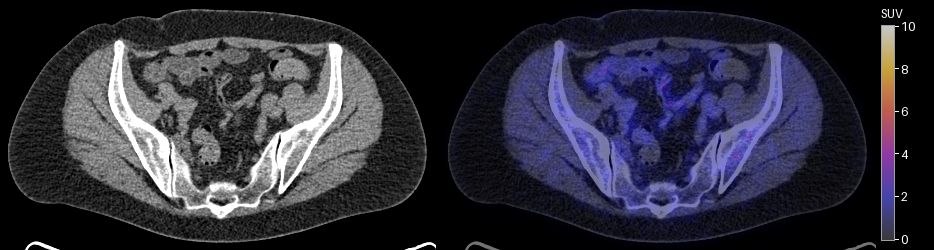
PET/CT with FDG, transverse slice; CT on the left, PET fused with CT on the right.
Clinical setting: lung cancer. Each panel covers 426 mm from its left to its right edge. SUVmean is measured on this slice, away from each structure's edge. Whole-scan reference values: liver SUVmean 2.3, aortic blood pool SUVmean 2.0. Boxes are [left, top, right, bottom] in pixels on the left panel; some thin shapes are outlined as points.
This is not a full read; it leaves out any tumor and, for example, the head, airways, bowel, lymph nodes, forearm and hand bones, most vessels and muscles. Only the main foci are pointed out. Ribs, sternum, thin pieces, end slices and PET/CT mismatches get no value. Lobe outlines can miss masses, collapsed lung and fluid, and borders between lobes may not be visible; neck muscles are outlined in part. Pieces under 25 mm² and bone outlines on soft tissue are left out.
The slice passes through the pelvis.
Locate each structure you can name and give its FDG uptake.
Left iliac artery: [272, 95, 278, 101]. The right iliac artery is at [174, 92, 180, 99]. The left iliac vein is at [268, 105, 281, 117]. Right iliac vein at [174, 99, 185, 111]. Left gluteus maximus, outline 353,153 362,153 365,158 363,165 345,180 300,202 281,203 307,176, SUVmean about 0.8. Right gluteus maximus, outline 70,141 89,144 114,156 180,212 166,211 105,182 70,154 67,146, SUVmean about 0.8. Left gluteus medius outline 355,64 365,70 377,96 380,106 377,134 363,145 307,166 316,147 358,111: SUVmean about 1.0. Right gluteus medius, outline 90,56 97,59 97,66 89,89 89,103 101,122 134,150 137,156 134,162 106,146 76,137 65,128 65,103 73,75, SUVmean about 1.0. The left gluteus minimus is at [329, 56, 355, 131], SUVmean about 1.1. Right gluteus minimus [90, 53, 120, 131]: SUVmean about 1.1. Left iliopsoas [279, 55, 331, 123]: SUVmean about 0.9. The right iliopsoas is at [122, 66, 172, 120], SUVmean about 0.9. Left ilium, outline 330,44 338,44 342,49 340,108 318,136 297,174 279,192 276,153 281,135 317,115 326,103 332,80, SUVmean about 1.7. Right ilium, outline 116,41 123,44 121,85 128,105 168,141 169,192 162,191 142,165 132,141 110,106 109,86, SUVmean about 1.6. Sacrum outline 273,138 277,138 275,182 268,191 261,193 257,205 236,206 223,217 218,217 208,206 187,209 186,201 173,195 173,147 188,166 191,185 199,192 210,184 224,183 245,189 252,180 252,167: SUVmean about 1.2.